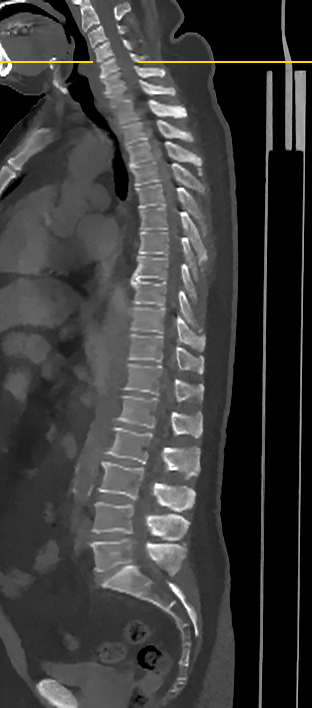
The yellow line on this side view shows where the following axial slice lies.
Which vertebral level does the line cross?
The line crosses the C5 vertebral body.
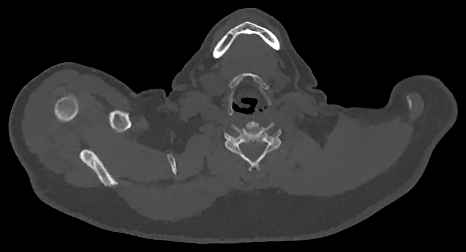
CT, axial slice, bone window.
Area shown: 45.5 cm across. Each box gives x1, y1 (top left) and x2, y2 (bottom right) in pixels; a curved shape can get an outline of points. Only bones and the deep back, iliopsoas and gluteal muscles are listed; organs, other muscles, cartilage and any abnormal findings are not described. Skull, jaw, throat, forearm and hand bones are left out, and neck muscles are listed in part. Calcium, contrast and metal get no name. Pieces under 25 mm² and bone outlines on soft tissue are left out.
C5 vertebra: x1=223 y1=123 x2=282 y2=159. Left clavicle: x1=406 y1=95 x2=415 y2=114. Right clavicle at x1=108 y1=111 x2=133 y2=131. Right humerus at x1=51 y1=92 x2=85 y2=125. Right scapula: outline 83,149 90,149 99,157 119,186 111,188 100,180 91,167 80,159. Left deep back muscles (part) at x1=262 y1=155 x2=285 y2=180. Right deep back muscles (part): x1=216 y1=161 x2=242 y2=182.